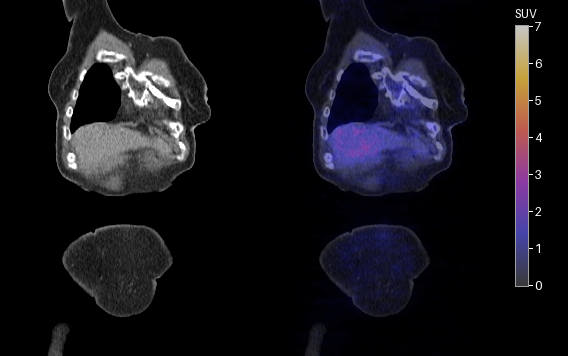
PET/CT with FDG, coronal slice; left: CT; right: fused PET/CT.
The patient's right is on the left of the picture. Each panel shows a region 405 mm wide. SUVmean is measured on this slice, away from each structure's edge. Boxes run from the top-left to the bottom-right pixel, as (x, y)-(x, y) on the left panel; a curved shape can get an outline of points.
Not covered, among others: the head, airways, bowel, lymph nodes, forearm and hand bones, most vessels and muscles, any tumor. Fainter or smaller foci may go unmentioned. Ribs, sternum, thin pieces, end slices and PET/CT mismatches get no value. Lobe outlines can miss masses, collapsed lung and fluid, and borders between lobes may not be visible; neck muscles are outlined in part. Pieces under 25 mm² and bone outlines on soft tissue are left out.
The plane lies in the front part of the trunk.
Structures:
Liver: (73, 122)-(170, 168); SUVmean 1.7
Right middle lobe: (71, 84)-(119, 130); SUVmean 0.3, well below the liver
Right upper lobe: (83, 64)-(114, 83)
Sternum: (124, 67)-(147, 106)
Right ribs: (97, 51)-(107, 59) and (80, 71)-(86, 80) and (73, 92)-(77, 98) and (66, 107)-(72, 115) and (64, 126)-(70, 138) and (68, 154)-(73, 160)
Left ribs: (170, 99)-(179, 108) and (176, 124)-(181, 130)